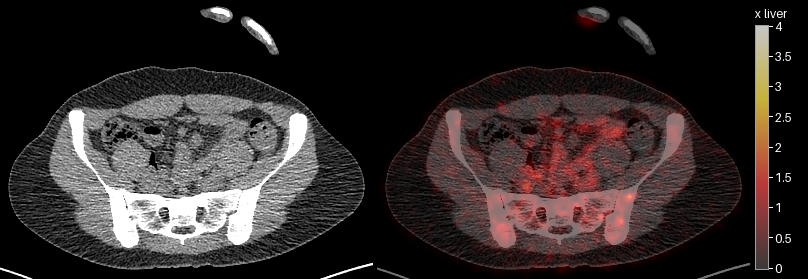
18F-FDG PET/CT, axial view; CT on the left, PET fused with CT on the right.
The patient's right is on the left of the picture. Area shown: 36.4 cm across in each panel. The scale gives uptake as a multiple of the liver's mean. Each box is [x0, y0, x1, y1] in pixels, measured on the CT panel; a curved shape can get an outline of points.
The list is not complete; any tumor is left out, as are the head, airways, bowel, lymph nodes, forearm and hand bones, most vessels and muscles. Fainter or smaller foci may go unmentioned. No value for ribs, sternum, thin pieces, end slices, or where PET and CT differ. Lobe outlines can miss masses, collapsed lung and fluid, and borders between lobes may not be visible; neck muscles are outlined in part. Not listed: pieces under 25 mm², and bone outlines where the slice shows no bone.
Pelvic level.
The left iliac vein is at [204, 172, 221, 188]. Right iliac vein at [141, 172, 154, 184]. Left paraspinal muscles, [189, 235, 221, 251], about 0.3 x liver. Right paraspinal muscles [145, 235, 178, 251]: about 0.2 x liver. Left gluteus maximus at [256, 215, 283, 233]. Right gluteus maximus [75, 209, 111, 241]: about 0.1 x liver. The left gluteus medius is at [256, 140, 315, 219], about 0.2 x liver. Right gluteus medius, [50, 141, 111, 221], about 0.2 x liver. Left iliopsoas muscle [216, 137, 288, 184]: about 0.3 x liver. The right iliopsoas muscle is at [84, 141, 148, 188], about 0.2 x liver. Left iliac bone, outline 293,114 305,115 305,142 261,185 252,212 251,233 246,241 235,244 227,236 229,217 238,210 242,191 254,188 286,156, about 0.7 x liver. Right iliac bone outline 72,111 83,114 81,139 87,159 113,189 124,191 121,194 124,208 134,220 138,235 137,244 132,247 125,247 116,237 109,194 73,147 72,128 68,122 68,114: about 0.8 x liver. Sacrum [124, 189, 240, 244]: about 0.6 x liver.